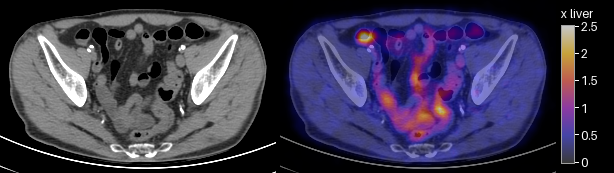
[18F]FDG PET/CT, transverse slice; left: CT; right: fused PET/CT.
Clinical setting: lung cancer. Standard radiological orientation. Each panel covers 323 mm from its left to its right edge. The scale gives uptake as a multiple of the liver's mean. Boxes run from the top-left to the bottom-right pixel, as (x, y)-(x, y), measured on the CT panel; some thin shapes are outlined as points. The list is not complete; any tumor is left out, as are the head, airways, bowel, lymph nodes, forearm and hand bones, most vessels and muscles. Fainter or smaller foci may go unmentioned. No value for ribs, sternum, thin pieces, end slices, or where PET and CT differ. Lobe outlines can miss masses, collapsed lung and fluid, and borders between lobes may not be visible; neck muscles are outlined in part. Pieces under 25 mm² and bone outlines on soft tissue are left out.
Pelvic level.
The left external iliac artery is at (179, 46)-(184, 51). Right external iliac artery at (88, 46)-(93, 51). The left external iliac vein is at (176, 55)-(184, 66). Right external iliac vein at (90, 51)-(96, 60). Left gluteus maximus, outline (249, 94) (247, 112) (231, 134) (190, 152) (178, 153) (174, 150) (188, 137) (224, 119) (233, 110) (235, 103), mean uptake 0.3 times the liver's. Right gluteus maximus, outline (26, 97) (57, 120) (102, 142) (109, 153) (99, 154) (66, 142) (40, 128) (26, 110), mean uptake 0.3 times the liver's. Left gluteus medius outline (250, 45) (256, 50) (260, 62) (260, 74) (254, 87) (221, 115) (209, 118) (206, 114) (208, 107) (241, 69): mean uptake 0.4 times the liver's. The right gluteus medius is at outline (22, 46) (27, 47) (37, 76) (69, 110) (71, 119) (56, 115) (48, 106) (23, 94) (14, 72) (15, 57), mean uptake 0.3 times the liver's. Left gluteus minimus outline (243, 40) (249, 45) (238, 69) (212, 96) (214, 87) (232, 60) (237, 44): mean uptake 0.4 times the liver's. Right gluteus minimus outline (32, 40) (37, 44) (65, 97) (57, 93) (37, 69) (30, 50) (29, 44): mean uptake 0.3 times the liver's. Left iliopsoas, (183, 28)-(231, 70), mean uptake 0.4 times the liver's. Right iliopsoas (45, 32)-(89, 74): mean uptake 0.3 times the liver's. Left ilium outline (233, 35) (237, 39) (224, 72) (208, 95) (196, 104) (191, 96) (195, 76) (213, 60): mean uptake 0.4 times the liver's. Right ilium, outline (39, 35) (83, 79) (86, 96) (81, 106) (72, 101) (52, 73) (38, 39), mean uptake 0.3 times the liver's. Sacrum, (126, 143)-(171, 157) and (111, 144)-(121, 151), mean uptake 0.2 times the liver's.
Further areas of uptake in the abdomen or pelvis: (80, 33)-(91, 40) and (157, 107)-(163, 112); highest among them: peak above 2.5 times the liver's mean, the top of the scale.